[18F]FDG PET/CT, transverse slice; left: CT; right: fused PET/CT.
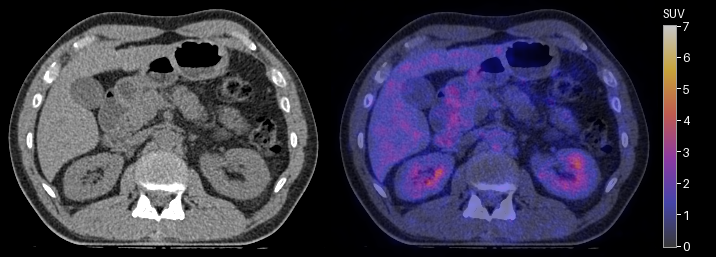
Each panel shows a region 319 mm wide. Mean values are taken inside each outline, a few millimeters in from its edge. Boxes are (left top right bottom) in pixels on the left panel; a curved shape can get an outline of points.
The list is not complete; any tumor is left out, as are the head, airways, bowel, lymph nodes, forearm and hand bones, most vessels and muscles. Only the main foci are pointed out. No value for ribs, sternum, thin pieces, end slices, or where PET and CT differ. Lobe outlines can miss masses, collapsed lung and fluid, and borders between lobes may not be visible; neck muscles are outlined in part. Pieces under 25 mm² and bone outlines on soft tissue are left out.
Abdomen.
[{"structure": "gallbladder", "location": "(71 76 102 107)", "uptake": "SUVmean 1.1"}, {"structure": "left kidney", "location": "(201 148 270 198)", "uptake": "SUVmean 2.1"}, {"structure": "right kidney", "location": "(63 153 123 200)", "uptake": "SUVmean 1.9"}, {"structure": "liver", "location": "outline 94,42 110,42 115,50 179,43 170,52 161,53 134,69 101,70 71,82 71,98 93,113 99,137 91,149 64,161 49,180 38,160 37,131 41,110 61,70", "uptake": "SUVmean 1.7"}, {"structure": "pancreas", "location": "(124 90 163 130) and (169 87 205 120)", "uptake": "SUVmean 1.4"}, {"structure": "stomach", "location": "(115 39 227 100)", "uptake": "SUVmean 1.0"}, {"structure": "aorta", "location": "(157 128 177 147)", "uptake": "SUVmean 1.5"}, {"structure": "inferior vena cava", "location": "(129 131 142 143)"}, {"structure": "portal and splenic vein", "location": "(158 102 167 107)"}, {"structure": "left deep back muscles", "location": "(166 207 242 238)", "uptake": "SUVmean 0.7"}, {"structure": "right deep back muscles", "location": "(74 208 153 238)", "uptake": "SUVmean 0.7"}, {"structure": "left psoas", "location": "(191 171 203 197)"}, {"structure": "right psoas", "location": "(121 168 131 194)"}, {"structure": "vertebrae (parts of two levels)", "location": "outline 142,184 183,184 184,188 180,193 183,219 176,217 175,210 170,206 178,196 177,192 160,188 147,189 and (132 195 148 217) and (142 206 158 219) and (161 209 174 219)"}, {"structure": "right ribs", "location": "(44 70 51 81) and (34 95 40 106) and (27 133 31 146) and (43 184 54 195)"}, {"structure": "left ribs", "location": "(274 73 285 84) and (280 98 288 110) and (291 133 296 146) and (275 178 285 190)"}]